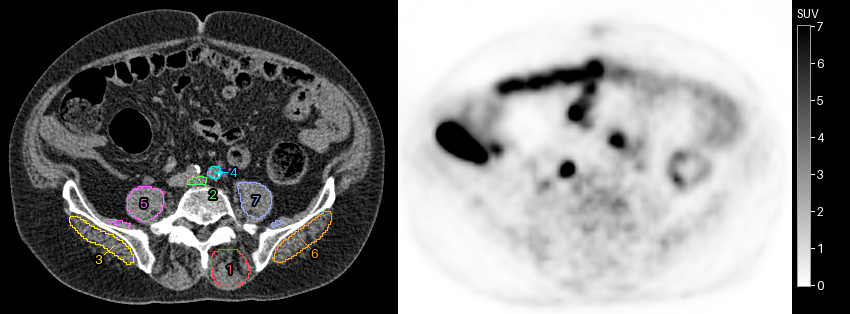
[18F]FDG PET/CT, axial view; left: CT; right: PET, darker meaning more uptake.
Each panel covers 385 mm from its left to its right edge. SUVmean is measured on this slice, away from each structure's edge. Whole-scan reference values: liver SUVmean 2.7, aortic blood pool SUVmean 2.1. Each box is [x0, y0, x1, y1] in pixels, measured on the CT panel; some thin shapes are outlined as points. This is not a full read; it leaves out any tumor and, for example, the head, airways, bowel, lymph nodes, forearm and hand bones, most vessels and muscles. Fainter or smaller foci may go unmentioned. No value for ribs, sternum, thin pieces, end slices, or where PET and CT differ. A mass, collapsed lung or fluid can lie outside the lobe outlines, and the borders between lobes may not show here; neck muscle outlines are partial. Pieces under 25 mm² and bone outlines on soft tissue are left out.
Pelvis.
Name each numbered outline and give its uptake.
1: left deep back muscles, SUVmean 1.0
2: left common iliac vein
3: right gluteus medius, SUVmean 0.7
4: left common iliac artery
5: right psoas and iliacus, SUVmean 1.6
6: left gluteus medius, SUVmean 0.7
7: left psoas and iliacus, SUVmean 1.2
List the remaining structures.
Right common iliac artery: [184, 165, 199, 176]
Right common iliac vein: [169, 174, 186, 187]
Right deep back muscles: [157, 246, 199, 287]; SUVmean 1.0
Left ilium: outline 329,177 333,177 334,182 333,202 307,224 284,236 257,272 252,253 260,245 260,234 266,229 283,228 302,219 317,204; SUVmean 1.5
Right ilium: outline 69,179 76,183 83,201 98,219 118,228 140,229 145,234 154,256 150,273 140,269 134,251 122,238 70,210 63,195 64,183; SUVmean 1.4
Sacrum: [151, 219, 171, 233] and [243, 223, 253, 233]
Vertebra: [169, 188, 233, 224] and outline 218,229 230,241 206,249 206,267 203,267 201,253 194,245 175,241 181,233 188,231 198,242 203,243; SUVmean 2.6
There is increased uptake outside the named organs at [98, 59, 209, 126], [37, 119, 104, 165], [210, 131, 229, 149], [160, 160, 177, 178], [214, 69, 229, 76] and [275, 173, 283, 184] (brightest of these: peak above SUV 7, the top of the scale).